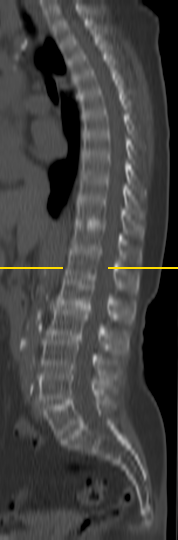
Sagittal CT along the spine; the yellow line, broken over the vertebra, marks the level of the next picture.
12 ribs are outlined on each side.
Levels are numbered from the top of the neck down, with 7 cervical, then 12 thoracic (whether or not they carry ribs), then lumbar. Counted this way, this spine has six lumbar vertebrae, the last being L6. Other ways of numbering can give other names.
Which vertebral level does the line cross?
The line crosses the L1 vertebral body.
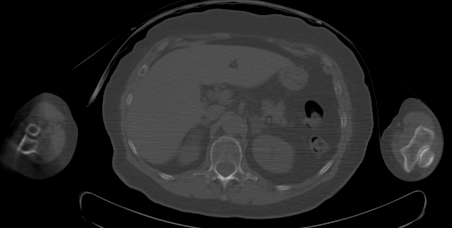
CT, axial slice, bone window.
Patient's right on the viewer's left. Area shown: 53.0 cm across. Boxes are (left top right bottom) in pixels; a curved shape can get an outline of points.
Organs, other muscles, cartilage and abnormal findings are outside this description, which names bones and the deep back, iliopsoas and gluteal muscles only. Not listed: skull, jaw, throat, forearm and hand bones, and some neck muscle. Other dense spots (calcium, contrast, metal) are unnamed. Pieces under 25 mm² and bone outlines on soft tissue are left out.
On this slice:
L1 vertebra: (206 136 256 186)
Left 9th rib: (335 85 341 93)
Left 10th rib: (341 113 346 127)
Left 11th rib: (316 161 332 176)
Left 12th rib: (275 186 289 189)
Right 9th rib: (138 65 146 75)
Right 10th rib: (127 94 131 104)
Right 11th rib: (128 139 136 154)
Right 12th rib: (160 174 173 179)
Left humerus: (402 126 434 170)
Left deep back muscles: (228 181 278 203)
Right deep back muscles: (167 178 219 197)